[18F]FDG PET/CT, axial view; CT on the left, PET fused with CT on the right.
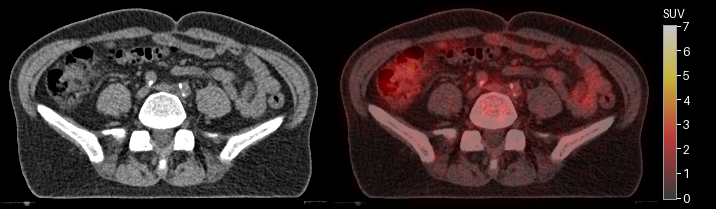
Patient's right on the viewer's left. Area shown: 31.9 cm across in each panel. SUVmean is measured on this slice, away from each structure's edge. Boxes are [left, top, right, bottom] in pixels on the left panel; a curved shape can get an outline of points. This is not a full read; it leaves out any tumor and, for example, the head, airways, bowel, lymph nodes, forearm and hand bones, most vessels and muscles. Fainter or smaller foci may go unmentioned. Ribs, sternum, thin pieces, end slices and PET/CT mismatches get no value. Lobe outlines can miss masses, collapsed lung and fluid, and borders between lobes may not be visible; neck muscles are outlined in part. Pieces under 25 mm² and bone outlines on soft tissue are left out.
Level of the iliac crests.
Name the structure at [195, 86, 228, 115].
Left psoas, SUVmean 0.8.
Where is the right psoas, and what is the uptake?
At [97, 84, 130, 114]; SUVmean 0.8.
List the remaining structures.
Left common iliac vein: [155, 84, 174, 92]
Right gluteus medius: [57, 129, 76, 143]
Right iliac artery: [145, 72, 156, 86]
Left deep back muscles: [171, 153, 219, 185]; SUVmean 0.5
Right deep back muscles: [103, 149, 156, 185]; SUVmean 0.6
Left ilium: outline 277,116 282,116 282,122 276,128 243,146 227,162 220,160 220,153 232,136 250,132; SUVmean 1.1
Right common iliac vein: [135, 87, 148, 99]
Sacrum: [131, 130, 148, 143] and [178, 130, 193, 142] and [112, 129, 125, 139]
Right ilium: outline 37,104 48,107 72,126 94,135 101,147 101,162 92,162 85,147 46,120 38,111; SUVmean 1.0
Vertebra: [138, 92, 185, 128] and [174, 140, 187, 149] and [135, 143, 150, 149]; SUVmean 1.8
Left iliac artery: [178, 83, 190, 97]